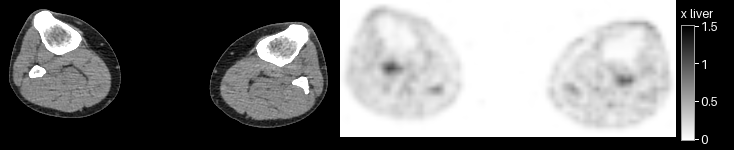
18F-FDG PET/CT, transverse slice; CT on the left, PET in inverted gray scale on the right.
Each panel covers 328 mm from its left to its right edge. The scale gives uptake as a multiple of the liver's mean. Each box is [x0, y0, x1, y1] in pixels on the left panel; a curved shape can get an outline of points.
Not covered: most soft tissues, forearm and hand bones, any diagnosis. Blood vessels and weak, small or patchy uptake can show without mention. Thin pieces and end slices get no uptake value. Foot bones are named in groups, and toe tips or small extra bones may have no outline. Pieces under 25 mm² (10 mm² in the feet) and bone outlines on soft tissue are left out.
The slice passes through the lower legs.
Structures:
- Left fibula: [293, 76, 308, 93]
- Right fibula: [29, 65, 44, 77]
- Left tibia: [256, 24, 307, 66]; mean uptake 0.1 times the liver's
- Right tibia: [34, 11, 80, 54]; mean uptake 0.1 times the liver's
There is a focus of increased uptake in the right lower leg, next to the right fibula (peak uptake 1.1 times the liver's mean), at [45, 64, 56, 71]. A focus of increased uptake lies in the left lower leg, next to the left fibula, at [280, 78, 290, 82]; peak uptake 0.9 times the liver's mean. Blood vessels and other physiologic uptake can look like this, as can disease.